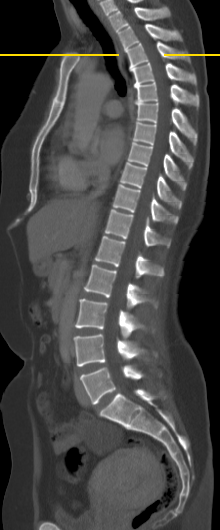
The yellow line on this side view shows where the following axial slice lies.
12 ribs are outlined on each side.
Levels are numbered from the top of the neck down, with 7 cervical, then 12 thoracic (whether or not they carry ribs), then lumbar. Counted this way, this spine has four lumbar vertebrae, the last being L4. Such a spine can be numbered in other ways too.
Level: T3.
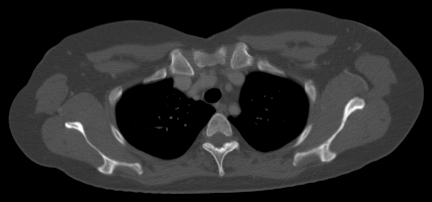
CT, axial slice, bone window.
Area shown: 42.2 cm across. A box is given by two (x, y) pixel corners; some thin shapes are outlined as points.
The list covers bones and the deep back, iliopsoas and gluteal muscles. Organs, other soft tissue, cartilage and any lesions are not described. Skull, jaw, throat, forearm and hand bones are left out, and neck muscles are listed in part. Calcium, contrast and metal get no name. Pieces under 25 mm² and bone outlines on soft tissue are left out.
T3 vertebra: outline (226, 142) (235, 142) (236, 147) (224, 155) (221, 162) (224, 173) (219, 174) (219, 165) (214, 155) (202, 145) (210, 143) (221, 148) and (206, 112)-(231, 136). The left 1st rib is at (259, 62)-(285, 76). Left 2nd rib: (305, 83)-(315, 104). Left 3rd rib: (293, 126)-(310, 147). The right 1st rib is at (143, 71)-(165, 82). Right 2nd rib at (109, 89)-(121, 105). Right 3rd rib at (112, 128)-(125, 145). The sternum is at (191, 47)-(228, 66). The left clavicle is at (229, 45)-(253, 68). Right clavicle: (168, 51)-(193, 75). Left scapula at outline (355, 96) (363, 99) (364, 106) (348, 117) (332, 141) (330, 148) (334, 157) (321, 161) (310, 155) (295, 163) (297, 152) (321, 143) (337, 129) (345, 104). Right scapula at outline (67, 121) (79, 121) (94, 146) (114, 159) (138, 162) (141, 171) (138, 173) (124, 166) (117, 167) (111, 173) (100, 171) (101, 156) (80, 132) (65, 126). Left deep back muscles at (225, 151)-(250, 171). Right deep back muscles at (188, 152)-(215, 171).